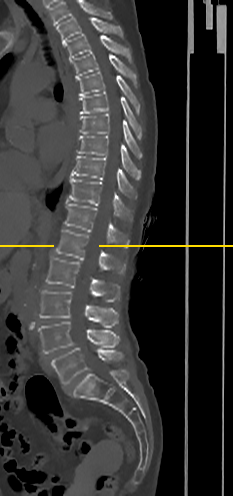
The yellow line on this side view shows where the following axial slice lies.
The line crosses the L1 vertebral body.
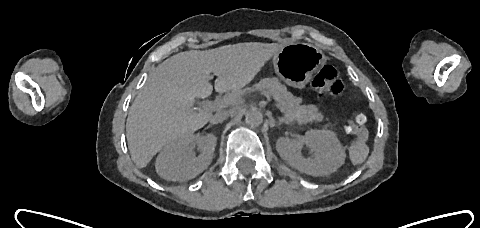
Transverse CT slice, soft-tissue window.
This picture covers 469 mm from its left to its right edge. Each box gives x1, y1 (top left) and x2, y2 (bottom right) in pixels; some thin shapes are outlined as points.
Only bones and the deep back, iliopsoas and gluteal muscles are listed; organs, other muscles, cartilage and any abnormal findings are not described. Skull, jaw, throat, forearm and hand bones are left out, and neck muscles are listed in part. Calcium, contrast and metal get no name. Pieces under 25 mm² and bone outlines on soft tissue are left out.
Part of T12 at x1=244 y1=191 x2=253 y2=199. L1 vertebra at x1=211 y1=126 x2=275 y2=182. Left 8th rib at x1=347 y1=66 x2=357 y2=80. The left 9th rib is at x1=366 y1=87 x2=373 y2=100. Left 10th rib: x1=378 y1=120 x2=382 y2=136. Left 11th rib: x1=344 y1=171 x2=360 y2=183. Left 12th rib: x1=301 y1=181 x2=317 y2=188. Right 8th rib at x1=136 y1=74 x2=146 y2=88. Right 9th rib: x1=123 y1=95 x2=129 y2=110. Right 10th rib: x1=121 y1=134 x2=126 y2=153. Right 11th rib at x1=147 y1=178 x2=163 y2=190. Right 12th rib: x1=189 y1=181 x2=202 y2=190. The left humerus is at x1=434 y1=53 x2=461 y2=85. Right humerus at x1=15 y1=70 x2=45 y2=112. The left deep back muscles are at x1=257 y1=175 x2=309 y2=205. The right deep back muscles are at x1=181 y1=181 x2=243 y2=207.